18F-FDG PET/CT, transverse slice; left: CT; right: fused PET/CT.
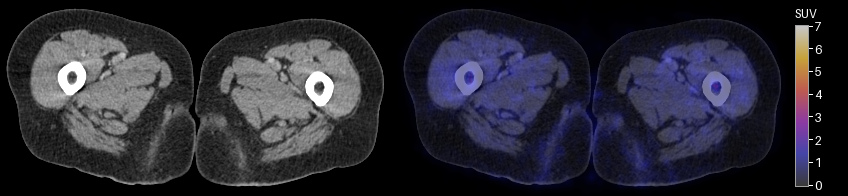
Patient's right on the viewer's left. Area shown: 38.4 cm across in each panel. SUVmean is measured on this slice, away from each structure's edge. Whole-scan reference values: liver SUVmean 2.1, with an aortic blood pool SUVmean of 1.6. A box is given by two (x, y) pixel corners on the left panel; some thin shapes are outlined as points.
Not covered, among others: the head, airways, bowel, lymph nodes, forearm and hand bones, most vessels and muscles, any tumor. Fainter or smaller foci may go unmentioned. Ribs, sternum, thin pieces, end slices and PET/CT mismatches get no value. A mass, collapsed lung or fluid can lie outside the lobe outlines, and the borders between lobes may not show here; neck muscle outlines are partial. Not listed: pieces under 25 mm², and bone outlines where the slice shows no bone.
Level of the upper thighs, below the pelvic bones.
Structures:
- Left gluteus maximus: (271, 120)-(327, 158); mean SUV 0.5
- Right gluteus maximus: (68, 117)-(120, 150); mean SUV 0.6
- Left femur: (305, 71)-(333, 105); mean SUV 0.9
- Right femur: (58, 61)-(85, 94); mean SUV 1.0